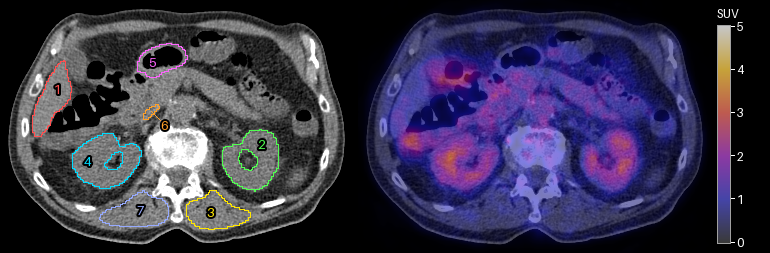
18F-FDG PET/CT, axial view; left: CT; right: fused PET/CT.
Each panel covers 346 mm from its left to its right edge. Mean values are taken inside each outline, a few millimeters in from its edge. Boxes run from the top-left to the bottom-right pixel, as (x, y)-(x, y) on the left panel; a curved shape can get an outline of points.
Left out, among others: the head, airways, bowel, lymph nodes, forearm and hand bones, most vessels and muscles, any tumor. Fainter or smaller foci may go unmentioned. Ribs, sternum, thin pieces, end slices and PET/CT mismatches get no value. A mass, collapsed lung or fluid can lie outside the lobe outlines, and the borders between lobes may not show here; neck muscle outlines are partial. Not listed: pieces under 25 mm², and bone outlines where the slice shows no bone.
Abdominal level.
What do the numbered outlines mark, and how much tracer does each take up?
1: liver
2: left kidney, SUVmean about 2.0
3: left deep back muscles, SUVmean about 0.5
4: right kidney, SUVmean about 2.2
5: stomach, SUVmean about 0.8
6: inferior vena cava
7: right deep back muscles, SUVmean about 0.6
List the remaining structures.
Gallbladder: (65, 50)-(85, 80); SUVmean about 1.5
Pancreas: outline (177, 67) (190, 67) (227, 84) (246, 107) (259, 113) (259, 119) (237, 116) (206, 96) (193, 80) (185, 77) (164, 103) (145, 105) (140, 102) (143, 89) (154, 78); SUVmean about 1.4
Spleen: (289, 169)-(304, 185)
Aorta: (169, 100)-(194, 122); SUVmean about 1.4
Left psoas: (208, 158)-(210, 169)
Right psoas: (146, 167)-(150, 174)
Vertebrae (parts of two levels): (152, 128)-(205, 169) and (188, 172)-(202, 196) and (152, 173)-(168, 196) and outline (166, 186) (171, 187) (175, 195) (181, 194) (188, 186) (193, 192) (193, 197) (183, 197) (179, 203) (182, 214) (179, 222) (171, 219) (175, 211) (175, 203) (170, 197) (163, 196) (162, 192); SUVmean about 1.2
Right ribs: (29, 74)-(42, 94) and (22, 118)-(28, 136) and (34, 172)-(48, 188) and (75, 204)-(94, 209)
Left ribs: (319, 93)-(328, 111) and (320, 147)-(328, 168) and (262, 198)-(284, 206)